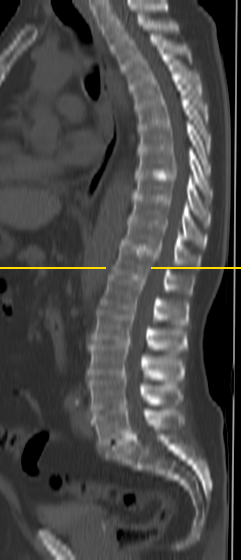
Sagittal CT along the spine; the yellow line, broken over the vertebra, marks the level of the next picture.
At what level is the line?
The line crosses the T12 vertebral body.
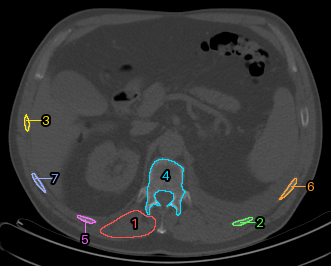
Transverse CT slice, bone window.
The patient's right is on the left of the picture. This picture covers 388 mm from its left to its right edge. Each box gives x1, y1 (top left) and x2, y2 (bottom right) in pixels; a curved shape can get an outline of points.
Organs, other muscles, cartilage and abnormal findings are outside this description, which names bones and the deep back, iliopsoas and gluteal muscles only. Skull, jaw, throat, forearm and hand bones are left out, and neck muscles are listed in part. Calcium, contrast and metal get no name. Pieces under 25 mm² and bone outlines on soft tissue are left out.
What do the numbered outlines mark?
1: right deep back muscles
2: left 11th rib
3: right 9th rib
4: T12 vertebra
5: right 11th rib
6: left 10th rib
7: right 10th rib
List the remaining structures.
Part of T11: x1=158 y1=226 x2=164 y2=232
Left 9th rib: x1=301 y1=108 x2=308 y2=126
Left 12th rib: x1=184 y1=193 x2=189 y2=201
Right 8th rib: x1=35 y1=73 x2=41 y2=78
Right 12th rib: x1=139 y1=189 x2=144 y2=199
Left deep back muscles: x1=168 y1=213 x2=223 y2=240